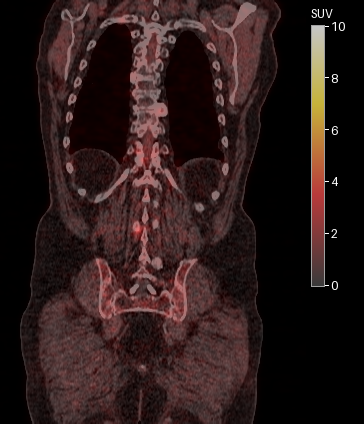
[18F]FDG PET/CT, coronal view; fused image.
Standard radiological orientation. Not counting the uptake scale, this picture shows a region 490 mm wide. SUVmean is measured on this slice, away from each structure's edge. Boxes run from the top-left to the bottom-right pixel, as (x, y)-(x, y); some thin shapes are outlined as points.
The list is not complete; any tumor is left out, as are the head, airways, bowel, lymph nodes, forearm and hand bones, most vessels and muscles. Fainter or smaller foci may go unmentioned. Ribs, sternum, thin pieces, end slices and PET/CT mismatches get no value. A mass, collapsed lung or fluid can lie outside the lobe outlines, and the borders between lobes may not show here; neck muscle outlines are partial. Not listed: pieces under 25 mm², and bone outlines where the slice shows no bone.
The plane lies in the back part of the trunk.
[{"structure": "lower lobe of the left lung", "location": "(165, 39)-(223, 164)", "uptake": "mean SUV 0.4"}, {"structure": "lower lobe of the right lung", "location": "(69, 39)-(130, 160)", "uptake": "mean SUV 0.4"}, {"structure": "upper lobe of the left lung", "location": "(178, 32)-(200, 44)"}, {"structure": "upper lobe of the right lung", "location": "(93, 24)-(129, 52)", "uptake": "mean SUV 0.4"}, {"structure": "left paraspinal muscles", "location": "(150, 189)-(188, 260) and (159, 0)-(177, 22)", "uptake": "mean SUV 0.8"}, {"structure": "right paraspinal muscles", "location": "(98, 189)-(139, 275) and (131, 0)-(152, 18)", "uptake": "mean SUV 0.8"}, {"structure": "left gluteus maximus", "location": "(156, 317)-(246, 415)", "uptake": "mean SUV 0.8"}, {"structure": "right gluteus maximus", "location": "(40, 295)-(120, 417)", "uptake": "mean SUV 0.8"}, {"structure": "left gluteus medius", "location": "(188, 265)-(217, 314)", "uptake": "mean SUV 0.8"}, {"structure": "right gluteus medius", "location": "(73, 261)-(99, 307)", "uptake": "mean SUV 0.9"}, {"structure": "left iliac bone", "location": "(171, 259)-(196, 320)", "uptake": "mean SUV 1.7"}, {"structure": "right iliac bone", "location": "(95, 257)-(113, 318)", "uptake": "mean SUV 1.7"}, {"structure": "sacrum and coccyx", "location": "(112, 289)-(171, 316) and (147, 283)-(155, 294) and (129, 283)-(137, 294) and (139, 366)-(144, 369)", "uptake": "mean SUV 1.4"}, {"structure": "left scapula", "location": "outline (246, 2) (252, 4) (254, 10) (232, 30) (235, 43) (237, 85) (233, 102) (230, 102) (230, 94) (235, 87) (235, 73) (232, 63) (234, 53) (233, 39) (226, 31) (217, 29) (211, 21) (219, 28) (228, 28) (235, 22) (241, 4)", "uptake": "mean SUV 1.0"}, {"structure": "right scapula", "location": "outline (86, 6) (83, 16) (72, 23) (74, 37) (69, 51) (69, 63) (65, 78) (67, 51) (72, 36) (71, 24) (67, 20) (62, 20) (61, 13) (64, 9) (67, 9) (70, 16) (77, 19) (81, 16)", "uptake": "mean SUV 0.6"}, {"structure": "vertebrae (parts of 17 levels)", "location": "(154, 0)-(157, 7) and (151, 11)-(158, 20) and (135, 15)-(176, 35) and (140, 34)-(150, 44) and (157, 36)-(165, 44) and (140, 43)-(146, 61) and (155, 47)-(158, 57) and (155, 60)-(157, 63) and (134, 62)-(156, 78) and (133, 77)-(157, 93) and (135, 94)-(158, 110) and (136, 111)-(158, 127) and (137, 126)-(146, 138) and (149, 128)-(158, 138) and (134, 143)-(141, 164) and (152, 143)-(158, 155) and (155, 163)-(162, 172) and (130, 165)-(137, 172) and (137, 171)-(155, 187) and (133, 178)-(136, 187) and (156, 180)-(160, 190) and (142, 189)-(148, 200) and (142, 208)-(147, 222) and (155, 223)-(157, 226) and (140, 227)-(146, 245) and (139, 248)-(149, 262) and (151, 257)-(158, 267) and (131, 266)-(156, 280)", "uptake": "mean SUV 1.0"}, {"structure": "right ribs", "location": "(100, 15)-(133, 27) and (131, 30)-(138, 37) and (86, 41)-(94, 50) and (134, 43)-(139, 53) and (133, 58)-(136, 67) and (79, 60)-(85, 70) and (130, 75)-(132, 82) and (74, 77)-(80, 87) and (68, 94)-(75, 104) and (65, 113)-(71, 121) and (131, 124)-(135, 132) and (64, 137)-(68, 145) and (128, 146)-(133, 153) and (67, 163)-(71, 172) and outline (127, 169) (124, 179) (116, 183) (114, 187) (111, 188) (109, 194) (102, 200) (95, 202) (95, 197) (108, 191) (116, 183) (121, 174) and (78, 188)-(85, 194)"}, {"structure": "left ribs", "location": "(177, 21)-(205, 31) and (167, 36)-(174, 42) and (206, 43)-(215, 52) and (162, 49)-(167, 55) and (213, 62)-(219, 70) and (159, 62)-(162, 68) and (215, 79)-(221, 89) and (217, 96)-(223, 104) and (218, 114)-(223, 125) and (159, 126)-(163, 132) and (222, 137)-(226, 145) and (222, 163)-(227, 173) and (164, 169)-(176, 187) and (212, 191)-(218, 200) and (195, 204)-(203, 211)"}]